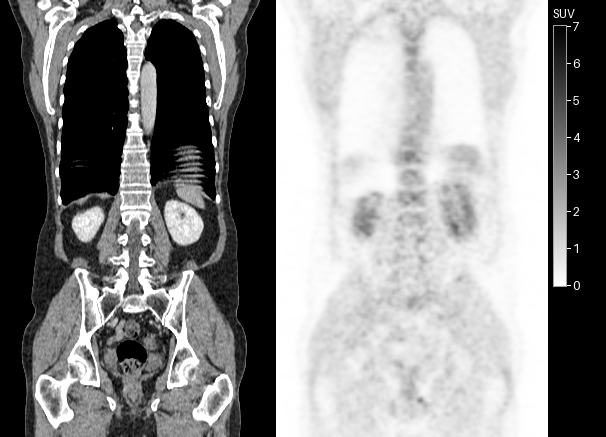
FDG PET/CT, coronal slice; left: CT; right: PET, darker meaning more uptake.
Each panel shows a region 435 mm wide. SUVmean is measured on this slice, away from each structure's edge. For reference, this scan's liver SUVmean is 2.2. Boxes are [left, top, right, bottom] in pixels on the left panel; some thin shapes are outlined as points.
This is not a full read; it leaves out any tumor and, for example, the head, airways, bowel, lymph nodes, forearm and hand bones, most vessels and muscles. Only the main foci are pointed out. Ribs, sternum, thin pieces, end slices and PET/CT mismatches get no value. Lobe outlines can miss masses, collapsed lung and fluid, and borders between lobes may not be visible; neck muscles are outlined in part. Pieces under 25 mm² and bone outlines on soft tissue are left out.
The plane lies in the back part of the trunk.
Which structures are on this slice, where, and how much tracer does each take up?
[{"structure": "left kidney", "location": "[163, 199, 203, 245]", "uptake": "SUVmean 2.4, similar to the liver"}, {"structure": "right kidney", "location": "[71, 206, 103, 241]", "uptake": "SUVmean 2.7, above the liver"}, {"structure": "left lower lobe", "location": "[151, 64, 212, 153] and [145, 54, 152, 61]", "uptake": "SUVmean 0.2, well below the liver"}, {"structure": "right lower lobe", "location": "[61, 43, 128, 153]", "uptake": "SUVmean 0.2, well below the liver"}, {"structure": "left upper lobe", "location": "[145, 21, 203, 78]", "uptake": "SUVmean 0.2, well below the liver"}, {"structure": "right upper lobe", "location": "[75, 19, 125, 67]", "uptake": "SUVmean 0.6, well below the liver"}, {"structure": "spleen", "location": "[176, 182, 203, 207]", "uptake": "SUVmean 2.0, similar to the liver"}, {"structure": "aorta", "location": "[140, 62, 156, 136]", "uptake": "SUVmean 1.6, below the liver"}, {"structure": "left deep back muscles", "location": "[142, 0, 155, 10]", "uptake": "SUVmean 1.2"}, {"structure": "right deep back muscles", "location": "[113, 0, 130, 12]", "uptake": "SUVmean 1.0"}, {"structure": "left gluteus medius", "location": "[188, 278, 231, 370]", "uptake": "SUVmean 0.9"}, {"structure": "right gluteus medius", "location": "[35, 274, 76, 376]", "uptake": "SUVmean 1.0"}, {"structure": "left gluteus minimus", "location": "outline 193,339 206,356 211,368 210,370 203,367 200,358 193,348 193,343 191,342", "uptake": "SUVmean 1.0"}, {"structure": "right gluteus minimus", "location": "outline 74,326 78,328 77,337 64,363 50,374 46,374 70,342", "uptake": "SUVmean 1.0"}, {"structure": "left psoas", "location": "[151, 204, 170, 263]", "uptake": "SUVmean 1.0"}, {"structure": "right psoas", "location": "[98, 201, 117, 260]", "uptake": "SUVmean 1.0"}, {"structure": "left ilium and acetabulum", "location": "[165, 270, 198, 387]", "uptake": "SUVmean 1.0"}, {"structure": "left inferior pubic (ischiopubic) ramus and ischium", "location": "[150, 398, 158, 410]"}, {"structure": "right ilium and acetabulum", "location": "[68, 268, 100, 385]", "uptake": "SUVmean 1.1"}, {"structure": "right inferior pubic (ischiopubic) ramus and ischium", "location": "[107, 398, 114, 410]"}, {"structure": "sacrum", "location": "[97, 287, 171, 323]", "uptake": "SUVmean 1.4"}, {"structure": "left clavicle", "location": "[192, 0, 201, 3]"}, {"structure": "right clavicle", "location": "[62, 0, 77, 7]"}, {"structure": "left femur", "location": "[193, 373, 231, 425] and [184, 366, 196, 380]", "uptake": "SUVmean 0.5"}, {"structure": "right femur", "location": "[35, 362, 84, 427]", "uptake": "SUVmean 0.5"}, {"structure": "left humerus", "location": "[219, 0, 230, 5]"}, {"structure": "right humerus", "location": "[37, 0, 50, 10]"}, {"structure": "left scapula", "location": "outline 193,4 198,4 199,6 214,4 220,9 220,16 216,18 223,49 225,76 219,108 214,106 221,89 221,71 215,39 210,26 201,18 193,16", "uptake": "SUVmean 1.1"}, {"structure": "right scapula", "location": "outline 67,4 74,6 75,14 72,20 61,24 53,41 47,71 47,97 53,109 53,113 49,113 46,108 43,89 43,62 49,35 49,24 45,20 45,15 53,6 65,8", "uptake": "SUVmean 1.0"}, {"structure": "vertebrae (parts of 17 levels)", "location": "[134, 0, 138, 3] and [131, 6, 143, 14] and [112, 9, 133, 23] and [140, 11, 159, 22] and [126, 24, 145, 44] and [127, 45, 143, 59] and [127, 58, 140, 74] and [127, 75, 138, 87] and [131, 114, 136, 115] and [127, 118, 140, 130] and [124, 133, 144, 147] and [121, 150, 147, 166] and [120, 169, 149, 185] and [120, 191, 150, 209] and [121, 210, 148, 228] and [118, 234, 126, 243] and [142, 234, 148, 245] and [111, 251, 128, 265] and [139, 251, 153, 265] and [102, 266, 126, 284] and [139, 268, 165, 284]", "uptake": "SUVmean 2.2"}, {"structure": "right ribs", "location": "[117, 24, 124, 29] and [76, 26, 84, 35] and [66, 43, 72, 50] and [63, 58, 65, 67] and [60, 75, 64, 85] and [59, 96, 63, 106] and [59, 118, 61, 128] and [56, 141, 59, 153] and [55, 169, 58, 175] and [57, 197, 60, 203]"}, {"structure": "left ribs", "location": "[159, 11, 183, 20] and [146, 26, 150, 35] and [195, 30, 199, 37] and [200, 47, 205, 55] and [204, 64, 208, 72] and [205, 81, 209, 87] and [207, 98, 209, 106] and [209, 116, 212, 125] and [212, 137, 215, 147] and [215, 163, 218, 172] and [216, 195, 219, 202]"}]
On PET there is increased uptake at [177, 225, 180, 228], in or next to the left kidney (peak SUV 4.3 in this picture).